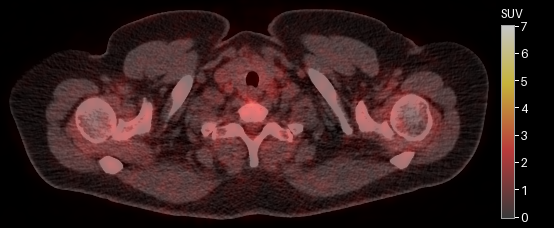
[18F]FDG PET/CT, axial view; PET fused with CT.
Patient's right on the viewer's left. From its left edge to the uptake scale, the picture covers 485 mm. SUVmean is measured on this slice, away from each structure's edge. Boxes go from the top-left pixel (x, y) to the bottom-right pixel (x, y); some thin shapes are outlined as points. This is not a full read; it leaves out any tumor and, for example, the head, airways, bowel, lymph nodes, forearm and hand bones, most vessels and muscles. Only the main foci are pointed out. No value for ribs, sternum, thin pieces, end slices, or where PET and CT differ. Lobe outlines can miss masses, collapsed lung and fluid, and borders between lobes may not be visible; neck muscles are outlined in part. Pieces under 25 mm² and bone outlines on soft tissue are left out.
Level of the thoracic inlet.
Left thyroid lobe (252, 62) to (273, 88): SUVmean 1.2. The right thyroid lobe is at (233, 62) to (251, 91), SUVmean 1.2. Left deep back muscles (260, 139) to (290, 167): SUVmean 1.0. Right deep back muscles (215, 139) to (245, 167): SUVmean 0.9. The left clavicle is at outline (309, 68) (318, 71) (330, 84) (352, 129) (351, 133) (343, 129) (338, 116) (309, 76), SUVmean 0.8. The right clavicle is at (169, 74) to (192, 115), SUVmean 1.0. The left humerus is at (389, 94) to (432, 141), SUVmean 1.0. The right humerus is at (76, 98) to (117, 143), SUVmean 1.1. Left scapula, (356, 103) to (397, 139) and (391, 151) to (413, 168), SUVmean 1.4. Right scapula (108, 101) to (151, 140) and (100, 156) to (121, 173): SUVmean 1.5. Vertebrae (parts of two levels), (239, 103) to (267, 121) and (212, 123) to (242, 138) and (263, 123) to (291, 141) and outline (264, 129) (271, 131) (260, 141) (256, 150) (258, 161) (252, 166) (248, 146) (237, 134) (244, 133) (253, 140), SUVmean 2.0. Right rib at (202, 122) to (217, 135). Left rib: (288, 123) to (302, 133).